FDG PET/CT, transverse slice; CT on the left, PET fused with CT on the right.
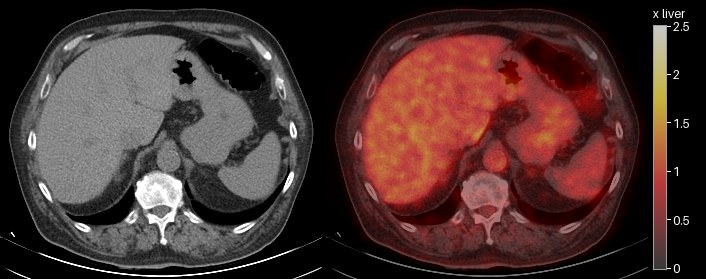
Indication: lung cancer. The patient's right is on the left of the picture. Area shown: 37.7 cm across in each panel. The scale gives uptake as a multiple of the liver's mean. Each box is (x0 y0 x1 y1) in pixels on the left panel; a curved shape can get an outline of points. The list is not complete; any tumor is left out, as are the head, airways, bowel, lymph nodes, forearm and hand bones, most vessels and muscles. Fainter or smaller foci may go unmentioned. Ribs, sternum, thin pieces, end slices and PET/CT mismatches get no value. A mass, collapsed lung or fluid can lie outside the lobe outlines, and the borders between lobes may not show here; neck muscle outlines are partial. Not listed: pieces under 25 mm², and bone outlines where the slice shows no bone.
Level of the lung bases and upper abdomen.
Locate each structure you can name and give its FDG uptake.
[{"structure": "right adrenal gland", "location": "(114 153 128 180)"}, {"structure": "liver", "location": "(38 34 184 202)", "uptake": "here 1.0 times the whole liver's mean"}, {"structure": "left lower lobe", "location": "outline 281,184 283,186 271,204 252,219 218,223 203,218 194,209 193,205 197,203 208,211 226,215 253,210 263,205"}, {"structure": "right lower lobe", "location": "outline 130,189 133,198 128,210 119,220 112,223 89,223 74,218 93,216 110,210"}, {"structure": "spleen", "location": "(218 132 280 198)", "uptake": "mean uptake 0.7 times the liver's"}, {"structure": "stomach", "location": "(171 51 253 164)", "uptake": "mean uptake 0.8 times the liver's"}, {"structure": "aorta", "location": "(157 148 180 170)", "uptake": "mean uptake 0.9 times the liver's"}, {"structure": "inferior vena cava", "location": "(122 133 142 148)", "uptake": "mean uptake 0.9 times the liver's"}, {"structure": "left deep back muscles", "location": "(167 224 225 251)", "uptake": "mean uptake 0.3 times the liver's"}, {"structure": "right deep back muscles", "location": "(94 226 156 250)", "uptake": "mean uptake 0.4 times the liver's"}, {"structure": "vertebra", "location": "(136 174 181 243)", "uptake": "mean uptake 0.4 times the liver's"}, {"structure": "right ribs", "location": "(41 81 48 97) and (29 131 34 148) and (39 183 51 200) and (125 212 136 222) and (74 222 89 231)"}, {"structure": "left ribs", "location": "(278 88 285 97) and (290 122 296 138) and (284 172 293 191) and (186 213 200 223) and (233 222 254 233)"}]